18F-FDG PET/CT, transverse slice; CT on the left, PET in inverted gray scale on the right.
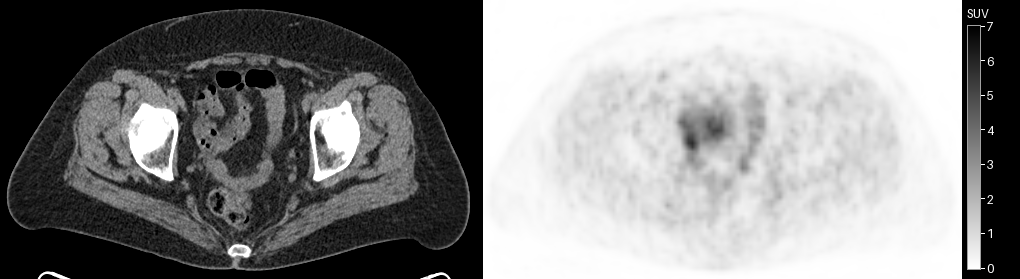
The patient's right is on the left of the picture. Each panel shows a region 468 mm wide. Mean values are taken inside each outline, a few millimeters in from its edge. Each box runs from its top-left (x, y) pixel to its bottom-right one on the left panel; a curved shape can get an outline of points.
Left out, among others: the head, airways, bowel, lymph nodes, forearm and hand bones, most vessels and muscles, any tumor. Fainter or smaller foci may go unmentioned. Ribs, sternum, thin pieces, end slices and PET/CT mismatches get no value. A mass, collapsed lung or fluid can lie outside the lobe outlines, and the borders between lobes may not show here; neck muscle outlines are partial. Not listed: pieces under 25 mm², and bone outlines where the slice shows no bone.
The slice passes through the pelvis.
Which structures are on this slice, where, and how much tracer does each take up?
[{"structure": "urinary bladder", "location": "(228, 124) to (247, 133) and (271, 128) to (278, 135)"}, {"structure": "left external iliac or femoral artery", "location": "(311, 92) to (318, 100)"}, {"structure": "right external iliac or femoral artery", "location": "(168, 87) to (176, 95)"}, {"structure": "left external iliac or femoral vein", "location": "(302, 96) to (311, 111)"}, {"structure": "right external iliac or femoral vein", "location": "(175, 95) to (184, 106)"}, {"structure": "left gluteus maximus", "location": "outline (405, 168) (410, 170) (413, 179) (410, 194) (405, 197) (346, 215) (282, 248) (269, 246) (271, 236) (306, 208)", "uptake": "SUVmean 0.8"}, {"structure": "right gluteus maximus", "location": "outline (75, 167) (81, 167) (98, 181) (181, 208) (208, 230) (210, 248) (203, 248) (148, 218) (85, 194) (72, 184)", "uptake": "SUVmean 0.8"}, {"structure": "left gluteus medius", "location": "(363, 104) to (407, 178)", "uptake": "SUVmean 1.0"}, {"structure": "right gluteus medius", "location": "(77, 104) to (113, 175)", "uptake": "SUVmean 0.9"}, {"structure": "left gluteus minimus", "location": "(351, 101) to (382, 171)", "uptake": "SUVmean 1.0"}, {"structure": "right gluteus minimus", "location": "(106, 110) to (134, 166)", "uptake": "SUVmean 0.9"}, {"structure": "left iliopsoas", "location": "(314, 78) to (367, 107)", "uptake": "SUVmean 1.0"}, {"structure": "right iliopsoas", "location": "(131, 76) to (173, 107)", "uptake": "SUVmean 1.0"}, {"structure": "left ilium and acetabulum", "location": "(309, 101) to (359, 180)", "uptake": "SUVmean 0.8"}, {"structure": "right ilium and acetabulum", "location": "(129, 104) to (178, 180)", "uptake": "SUVmean 0.7"}, {"structure": "coccyx or lowest sacrum", "location": "(228, 244) to (250, 257)"}]
There is increased uptake at (199, 121) to (214, 149) (peak SUV 5.8 in this picture).